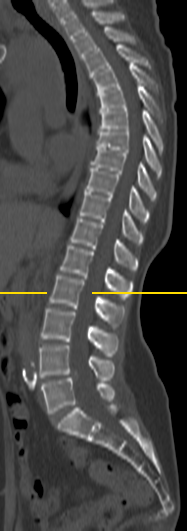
The yellow line on this side view shows where the following axial slice lies.
The line runs through the body of L2.
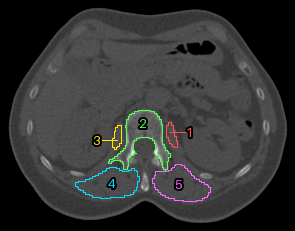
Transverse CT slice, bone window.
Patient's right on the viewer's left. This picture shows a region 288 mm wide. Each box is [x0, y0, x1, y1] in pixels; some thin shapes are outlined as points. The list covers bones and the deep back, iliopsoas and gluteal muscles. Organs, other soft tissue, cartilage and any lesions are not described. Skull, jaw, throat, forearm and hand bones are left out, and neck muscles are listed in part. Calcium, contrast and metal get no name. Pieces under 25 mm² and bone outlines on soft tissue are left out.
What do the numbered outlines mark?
1: left psoas
2: L2 vertebra
3: right psoas
4: right deep back muscles
5: left deep back muscles
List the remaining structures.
Part of L1: [142, 173, 148, 190] and [152, 158, 159, 164]
Left 8th rib: [239, 62, 250, 73]
Left 9th rib: [257, 87, 264, 98]
Left 10th rib: [263, 119, 268, 133]
Left 11th rib: [235, 164, 250, 177]
Left 12th rib: [200, 173, 211, 178]
Right 8th rib: [48, 65, 56, 72]
Right 9th rib: [31, 85, 37, 97]
Right 10th rib: [28, 121, 31, 132]
Right 11th rib: [40, 156, 51, 169]
Right 12th rib: [71, 170, 84, 175]